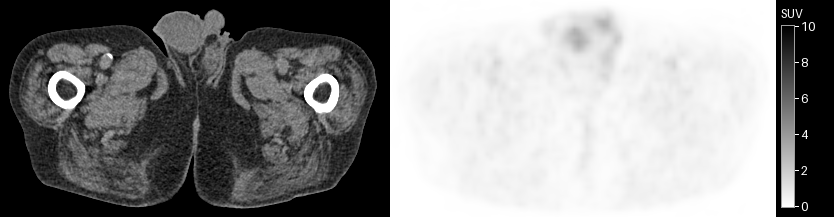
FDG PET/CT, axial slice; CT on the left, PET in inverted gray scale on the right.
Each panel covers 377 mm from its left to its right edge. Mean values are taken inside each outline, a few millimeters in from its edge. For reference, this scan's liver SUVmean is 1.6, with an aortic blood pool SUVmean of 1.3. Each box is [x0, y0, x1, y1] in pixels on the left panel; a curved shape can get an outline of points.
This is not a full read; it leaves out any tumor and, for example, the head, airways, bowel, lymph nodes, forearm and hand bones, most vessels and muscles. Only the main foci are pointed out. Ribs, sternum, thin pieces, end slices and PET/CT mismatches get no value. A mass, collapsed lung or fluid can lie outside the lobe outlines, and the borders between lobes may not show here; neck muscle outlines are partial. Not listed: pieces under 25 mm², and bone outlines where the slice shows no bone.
Upper thighs.
Left gluteus maximus, [252, 153, 312, 191], SUVmean about 0.4. Right gluteus maximus [64, 136, 140, 192]: SUVmean about 0.5. The left femur is at [304, 73, 338, 113], SUVmean about 0.4. Right femur [48, 70, 84, 109]: SUVmean about 0.5.